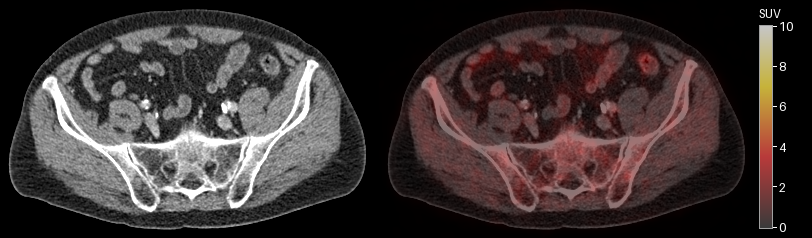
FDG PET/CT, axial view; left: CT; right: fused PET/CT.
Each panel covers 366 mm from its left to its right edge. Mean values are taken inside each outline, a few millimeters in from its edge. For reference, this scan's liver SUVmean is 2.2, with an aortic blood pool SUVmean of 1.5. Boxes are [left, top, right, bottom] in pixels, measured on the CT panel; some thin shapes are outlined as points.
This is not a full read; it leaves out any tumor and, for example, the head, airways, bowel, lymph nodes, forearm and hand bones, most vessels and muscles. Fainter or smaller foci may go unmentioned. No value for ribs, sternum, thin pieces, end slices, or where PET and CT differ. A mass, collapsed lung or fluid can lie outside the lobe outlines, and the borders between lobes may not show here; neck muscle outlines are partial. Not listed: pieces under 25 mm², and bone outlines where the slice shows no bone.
Pelvic level.
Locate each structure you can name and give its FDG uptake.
| Structure | Location | Uptake |
|---|---|---|
| left iliac artery | [223, 101, 237, 112] | - |
| right iliac artery | [140, 99, 149, 108] | - |
| left iliac vein | [218, 116, 232, 129] | - |
| right iliac vein | [144, 113, 156, 128] | - |
| left deep back muscles | [197, 195, 223, 209] | SUVmean 0.7 |
| right deep back muscles | [161, 193, 186, 211] | SUVmean 0.9 |
| left gluteus maximus | outline 306,166 316,166 317,169 276,197 262,203 253,201 261,187 | SUVmean 0.5 |
| right gluteus maximus | outline 58,173 75,176 116,193 128,202 131,211 118,211 78,194 56,177 | SUVmean 0.8 |
| left gluteus medius | outline 327,87 337,96 334,148 325,154 297,161 266,180 258,180 258,173 269,156 314,120 | SUVmean 0.9 |
| right gluteus medius | outline 35,116 42,118 58,138 116,169 122,183 113,188 94,178 43,163 36,154 33,141 32,121 | SUVmean 0.9 |
| left gluteus minimus | outline 314,73 319,73 323,79 319,111 305,128 284,138 307,114 310,78 | SUVmean 0.8 |
| right gluteus minimus | outline 44,98 51,104 55,120 73,138 85,144 86,148 73,145 52,131 44,112 | - |
| left iliopsoas | [238, 65, 303, 134] | SUVmean 0.7 |
| right iliopsoas | [67, 96, 140, 143] | SUVmean 0.7 |
| left ilium | outline 310,59 317,62 317,66 309,78 306,114 274,142 252,179 248,197 242,205 232,208 227,196 243,165 250,136 273,132 287,117 | SUVmean 1.4 |
| right ilium | outline 49,76 54,76 72,118 84,132 107,146 128,144 126,152 129,158 156,193 156,208 147,211 138,206 117,166 105,154 64,129 52,95 43,88 43,82 | SUVmean 1.4 |
| sacrum | [127, 130, 246, 200] | SUVmean 1.4 |